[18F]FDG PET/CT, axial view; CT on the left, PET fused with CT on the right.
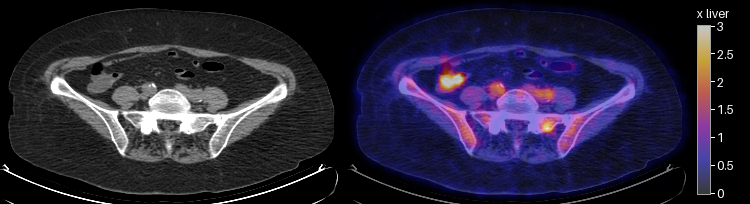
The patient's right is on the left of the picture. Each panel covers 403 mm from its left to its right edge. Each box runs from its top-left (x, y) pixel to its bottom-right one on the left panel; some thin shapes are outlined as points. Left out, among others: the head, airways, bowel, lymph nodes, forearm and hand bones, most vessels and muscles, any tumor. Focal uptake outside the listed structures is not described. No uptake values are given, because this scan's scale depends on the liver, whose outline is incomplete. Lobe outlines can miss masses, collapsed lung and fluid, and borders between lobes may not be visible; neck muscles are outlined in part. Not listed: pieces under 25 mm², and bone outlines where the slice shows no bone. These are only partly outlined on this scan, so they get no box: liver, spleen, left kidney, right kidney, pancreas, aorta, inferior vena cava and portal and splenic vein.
The slice passes through the pelvis.
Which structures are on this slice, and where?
Left iliac artery: (193, 89) to (201, 101). Right iliac artery at (142, 83) to (153, 89). Left iliac vein at (175, 84) to (197, 101). Right iliac vein at (140, 88) to (153, 99). Left deep back muscles: (174, 139) to (205, 162). Right deep back muscles: (130, 136) to (164, 161). Left gluteus medius at outline (271, 103) (275, 103) (277, 108) (265, 122) (242, 139) (235, 142) (230, 140) (241, 122). Right gluteus medius: outline (63, 98) (77, 101) (91, 110) (105, 125) (108, 136) (102, 136) (68, 107). Left psoas: (200, 88) to (225, 109). Right psoas: (113, 86) to (138, 106). Right iliacus: (89, 99) to (109, 108). The left ilium is at outline (281, 84) (285, 84) (285, 96) (243, 118) (233, 128) (223, 148) (212, 157) (209, 144) (222, 115) (238, 112) (254, 104). Right ilium: outline (55, 77) (61, 78) (73, 91) (96, 106) (117, 112) (116, 119) (127, 139) (123, 155) (112, 140) (105, 122) (92, 109) (81, 101) (52, 91) (51, 85). Sacrum: (122, 109) to (220, 132). Vertebra: (149, 89) to (189, 107).